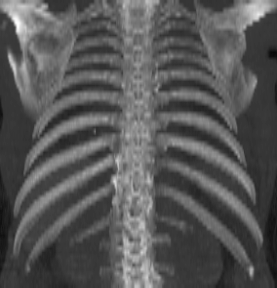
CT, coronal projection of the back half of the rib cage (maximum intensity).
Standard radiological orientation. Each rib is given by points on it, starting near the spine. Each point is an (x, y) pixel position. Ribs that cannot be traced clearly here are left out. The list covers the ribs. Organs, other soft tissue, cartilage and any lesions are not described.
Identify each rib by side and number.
Right 1st rib: (108, 7) (87, 11)
Right 2nd rib: (108, 16)
Right 3rd rib: (108, 28) (87, 28)
Left 3rd rib: (166, 28)
Right 4th rib: (108, 41) (87, 43)
Left 4th rib: (166, 42) (186, 42) (206, 52)
Right 5th rib: (107, 58) (86, 60) (67, 67)
Left 5th rib: (166, 58) (186, 58) (207, 65)
Right 6th rib: (107, 76) (86, 76) (66, 82)
Left 6th rib: (166, 76) (186, 74) (208, 80)
Right 7th rib: (108, 97) (87, 97) (66, 102)
Left 7th rib: (166, 96) (187, 93) (208, 101)
Right 8th rib: (108, 118) (87, 120) (66, 127)
Left 8th rib: (166, 118) (187, 118) (208, 125)
Right 9th rib: (107, 139) (86, 150) (65, 158)
Left 9th rib: (165, 139) (186, 144) (207, 153)
Right 10th rib: (106, 162) (85, 175) (64, 187)
Left 10th rib: (165, 160) (185, 170) (206, 183)
Right 11th rib: (106, 189) (84, 203) (62, 221)
Left 11th rib: (164, 189) (184, 201) (204, 217)
Right 12th rib: (104, 220) (82, 234)
Left 12th rib: (163, 219) (183, 227)